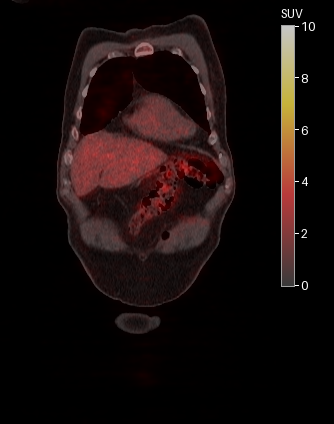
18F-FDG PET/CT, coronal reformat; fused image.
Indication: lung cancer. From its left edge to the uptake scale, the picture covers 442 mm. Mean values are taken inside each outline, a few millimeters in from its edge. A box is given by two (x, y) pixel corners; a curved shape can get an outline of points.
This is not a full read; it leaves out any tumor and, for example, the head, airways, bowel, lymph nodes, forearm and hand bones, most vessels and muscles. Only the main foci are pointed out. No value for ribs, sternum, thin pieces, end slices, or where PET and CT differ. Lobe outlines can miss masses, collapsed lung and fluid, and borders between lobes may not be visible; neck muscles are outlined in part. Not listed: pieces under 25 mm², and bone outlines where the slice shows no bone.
The plane lies in the front part of the trunk.
Liver (70, 131)-(166, 194): SUVmean about 2.1. Right middle lobe, (81, 96)-(128, 134), SUVmean about 0.7, well below the liver. Left upper lobe, (133, 53)-(208, 132), SUVmean about 0.3, well below the liver. Right upper lobe (87, 58)-(132, 100): SUVmean about 0.5, well below the liver. Myocardium at (175, 118)-(194, 136). Right ventricle (129, 94)-(181, 142): SUVmean about 1.4, below the liver. Sternum at (134, 43)-(152, 55). Right ribs: (90, 68)-(95, 76) and (82, 86)-(87, 97) and (77, 107)-(81, 119) and (72, 128)-(77, 140) and (65, 150)-(71, 162). Left ribs: (173, 49)-(181, 55) and (191, 66)-(197, 74) and (200, 84)-(205, 95) and (206, 109)-(209, 119) and (209, 131)-(216, 143).